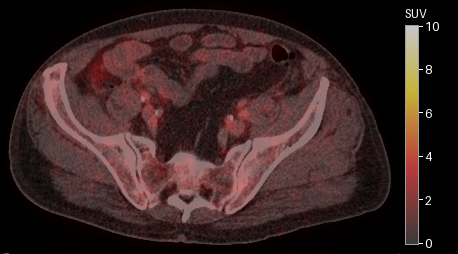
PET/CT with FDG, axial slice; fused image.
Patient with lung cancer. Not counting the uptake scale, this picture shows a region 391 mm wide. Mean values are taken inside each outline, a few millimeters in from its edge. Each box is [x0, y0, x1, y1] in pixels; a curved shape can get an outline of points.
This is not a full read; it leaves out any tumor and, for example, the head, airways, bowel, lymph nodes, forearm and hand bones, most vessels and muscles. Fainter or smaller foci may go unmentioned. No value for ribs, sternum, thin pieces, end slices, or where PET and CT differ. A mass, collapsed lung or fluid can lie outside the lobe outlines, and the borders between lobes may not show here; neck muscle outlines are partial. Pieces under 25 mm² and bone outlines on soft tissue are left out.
Pelvic level.
Left iliac artery: [240, 108, 245, 117]. Right iliac artery at [140, 91, 150, 101]. Left iliac vein at [228, 119, 245, 135]. The right iliac vein is at [142, 105, 155, 121]. The left deep back muscles are at [194, 208, 216, 223], SUVmean 0.9. Right deep back muscles [151, 204, 179, 221]: SUVmean 0.8. The left gluteus maximus is at [236, 181, 353, 226], SUVmean 0.7. Right gluteus maximus [49, 171, 130, 218]: SUVmean 0.7. Left gluteus medius, outline 349,107 355,110 358,129 344,169 325,177 268,186 269,178 276,171 332,135, SUVmean 0.8. The right gluteus medius is at outline 32,113 41,115 65,141 104,165 108,177 94,180 46,158 32,137, SUVmean 0.7. The left gluteus minimus is at outline 329,90 338,91 345,101 335,126 321,143 302,154 293,155 293,151 319,129, SUVmean 1.0. Right gluteus minimus: [48, 115, 74, 141]. Left iliopsoas [246, 81, 319, 137]: SUVmean 1.0. Right iliopsoas, [66, 85, 139, 134], SUVmean 1.0. Left ilium outline 323,78 327,79 327,90 321,120 312,137 275,165 247,203 236,211 226,212 226,207 234,203 239,168 254,139 278,136 293,127 319,94: SUVmean 1.3. Right ilium outline 59,62 67,64 64,89 74,117 97,135 122,133 125,144 133,151 135,175 145,199 144,207 131,203 105,162 63,129 51,114 45,100 43,73: SUVmean 1.3. The sacrum is at [128, 136, 247, 221], SUVmean 1.4.